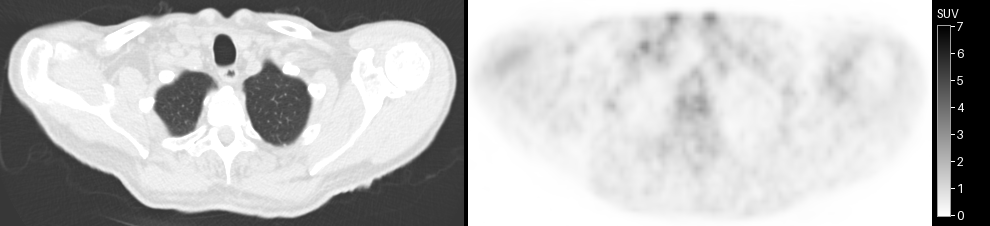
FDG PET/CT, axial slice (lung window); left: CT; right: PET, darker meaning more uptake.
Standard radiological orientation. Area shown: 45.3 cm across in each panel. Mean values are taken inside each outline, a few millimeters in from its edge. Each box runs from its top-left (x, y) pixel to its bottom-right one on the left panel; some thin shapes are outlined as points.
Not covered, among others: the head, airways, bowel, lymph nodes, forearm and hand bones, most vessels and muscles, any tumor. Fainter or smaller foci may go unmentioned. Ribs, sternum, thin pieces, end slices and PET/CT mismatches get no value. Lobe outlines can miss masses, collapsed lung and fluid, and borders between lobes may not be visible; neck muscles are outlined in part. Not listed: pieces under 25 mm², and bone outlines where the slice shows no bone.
The slice passes through the thoracic inlet.
| Structure | Location | Uptake |
|---|---|---|
| upper lobe of the left lung | (244, 61) to (311, 145) | mean SUV 0.4 |
| upper lobe of the right lung | (155, 70) to (215, 136) | mean SUV 0.4 |
| left lobe of the thyroid | (224, 27) to (250, 48) | - |
| right lobe of the thyroid | (202, 27) to (223, 44) | - |
| left paraspinal muscles | (235, 152) to (266, 179) | mean SUV 0.7 |
| right paraspinal muscles | (190, 150) to (221, 177) | mean SUV 0.8 |
| left clavicle | (269, 21) to (311, 38) | mean SUV 0.6 |
| right clavicle | (103, 22) to (148, 49) and (55, 44) to (79, 59) | mean SUV 0.6 |
| left humerus | (383, 41) to (429, 91) | mean SUV 0.4 |
| left scapula | outline (366, 49) (373, 50) (373, 65) (382, 67) (387, 79) (404, 94) (397, 98) (387, 97) (351, 146) (313, 174) (314, 166) (345, 145) (362, 123) (365, 109) (352, 74) (358, 54) | mean SUV 1.2 |
| right scapula | outline (35, 39) (45, 41) (53, 49) (48, 74) (62, 88) (94, 105) (109, 102) (104, 86) (114, 88) (114, 100) (117, 101) (109, 110) (110, 116) (146, 151) (144, 157) (128, 138) (99, 117) (57, 101) (40, 100) (27, 90) (22, 62) (29, 43) | mean SUV 1.1 |
| vertebrae (parts of three levels) | (218, 86) to (232, 93) and (209, 95) to (243, 125) and outline (233, 127) (240, 127) (241, 134) (257, 149) (239, 149) (229, 163) (228, 176) (224, 160) (214, 148) (204, 149) (197, 156) (190, 154) (190, 147) (206, 137) (210, 129) (215, 129) (218, 142) (228, 147) (236, 137) | mean SUV 1.8 |
| right ribs | (159, 72) to (174, 82) and (141, 98) to (152, 111) and (164, 126) to (206, 149) | - |
| left ribs | (282, 62) to (298, 74) and (309, 86) to (323, 97) and (244, 121) to (258, 137) and (302, 124) to (318, 143) | - |